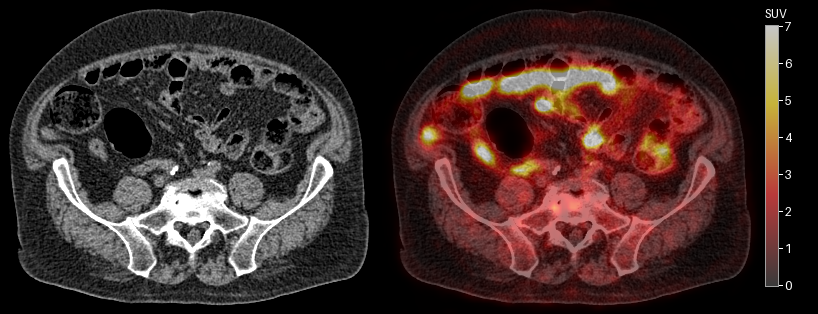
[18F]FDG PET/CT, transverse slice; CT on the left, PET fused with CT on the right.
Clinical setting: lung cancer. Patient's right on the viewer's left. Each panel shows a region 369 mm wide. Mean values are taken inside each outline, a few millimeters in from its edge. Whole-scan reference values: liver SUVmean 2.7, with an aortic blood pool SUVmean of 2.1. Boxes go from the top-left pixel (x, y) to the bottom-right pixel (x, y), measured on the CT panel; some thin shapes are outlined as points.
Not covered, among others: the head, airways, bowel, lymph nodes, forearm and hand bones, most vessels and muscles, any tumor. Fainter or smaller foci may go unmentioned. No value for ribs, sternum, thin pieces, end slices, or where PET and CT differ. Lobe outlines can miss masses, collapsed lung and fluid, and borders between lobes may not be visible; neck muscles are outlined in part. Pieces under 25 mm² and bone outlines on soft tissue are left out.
The slice passes through the pelvis.
| Structure | Location | Uptake |
|---|---|---|
| left iliac artery | (208, 160) to (221, 171) | - |
| right iliac artery | (159, 160) to (176, 174) | - |
| left iliac vein | (193, 169) to (215, 179) | - |
| right common iliac vein | (153, 175) to (164, 187) | - |
| left deep back muscles | (199, 249) to (229, 282) | SUVmean 1.0 |
| right deep back muscles | (156, 251) to (187, 282) | SUVmean 0.8 |
| left gluteus maximus | (270, 265) to (287, 273) | - |
| right gluteus maximus | (96, 266) to (124, 280) | - |
| left gluteus medius | (261, 183) to (332, 257) | SUVmean 1.0 |
| right gluteus medius | outline (48, 186) (85, 220) (118, 238) (126, 249) (123, 259) (107, 259) (80, 247) (60, 233) (48, 213) | SUVmean 1.0 |
| left iliacus | outline (308, 163) (309, 182) (300, 199) (280, 213) (259, 216) (257, 211) (268, 201) (286, 197) (294, 190) | SUVmean 1.0 |
| left psoas | (230, 174) to (263, 205) | SUVmean 1.3 |
| right iliopsoas | (84, 177) to (149, 219) | SUVmean 1.6 |
| left ilium | outline (318, 155) (326, 158) (332, 168) (323, 187) (260, 238) (253, 254) (255, 268) (237, 276) (228, 258) (236, 241) (250, 225) (251, 218) (273, 220) (295, 206) (307, 190) (314, 158) | SUVmean 1.6 |
| right ilium | outline (60, 157) (66, 158) (73, 187) (91, 211) (114, 223) (121, 223) (129, 217) (133, 227) (146, 238) (155, 258) (155, 265) (147, 277) (128, 268) (130, 254) (122, 238) (76, 207) (60, 188) (53, 168) (54, 160) | SUVmean 1.5 |
| sacrum | (131, 188) to (247, 256) | SUVmean 2.0 |
Further areas of uptake in the abdomen or pelvis: (78, 66) to (239, 113), (200, 125) to (223, 148), (93, 143) to (112, 164), (129, 161) to (155, 175), (270, 144) to (287, 161) and (39, 127) to (54, 143); highest among them: peak above SUV 7, the top of the scale.